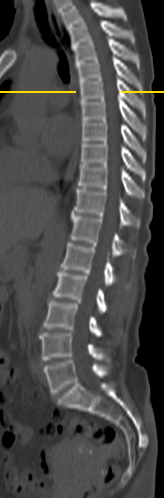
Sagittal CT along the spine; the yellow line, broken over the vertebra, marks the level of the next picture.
Level: T6.
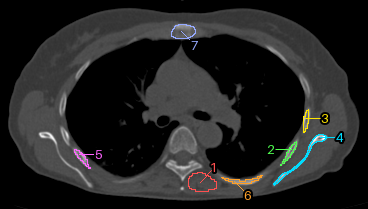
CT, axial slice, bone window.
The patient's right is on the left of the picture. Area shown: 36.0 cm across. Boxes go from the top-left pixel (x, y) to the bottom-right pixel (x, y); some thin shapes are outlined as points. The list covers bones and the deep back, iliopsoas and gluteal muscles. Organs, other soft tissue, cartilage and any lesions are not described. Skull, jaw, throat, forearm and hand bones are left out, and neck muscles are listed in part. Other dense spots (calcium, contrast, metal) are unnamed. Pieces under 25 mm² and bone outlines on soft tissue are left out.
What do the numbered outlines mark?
1: left deep back muscles
2: left 6th rib
3: left 5th rib
4: left scapula
5: right 6th rib
6: left 7th rib
7: sternum
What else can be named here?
T6 vertebra: (169, 127) to (196, 154) and (166, 161) to (202, 180)
Left 3rd rib: (268, 47) to (287, 63)
Left 4th rib: (300, 75) to (308, 97)
Right 3rd rib: (75, 61) to (88, 80)
Right 4th rib: (60, 93) to (65, 115)
Right 5th rib: (62, 127) to (68, 144)
Right scapula: (39, 131) to (91, 186)
Right deep back muscles: (149, 170) to (178, 189)